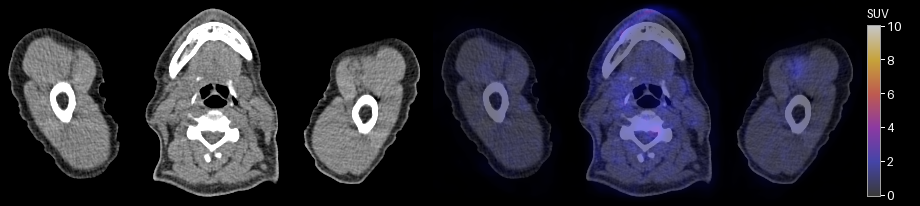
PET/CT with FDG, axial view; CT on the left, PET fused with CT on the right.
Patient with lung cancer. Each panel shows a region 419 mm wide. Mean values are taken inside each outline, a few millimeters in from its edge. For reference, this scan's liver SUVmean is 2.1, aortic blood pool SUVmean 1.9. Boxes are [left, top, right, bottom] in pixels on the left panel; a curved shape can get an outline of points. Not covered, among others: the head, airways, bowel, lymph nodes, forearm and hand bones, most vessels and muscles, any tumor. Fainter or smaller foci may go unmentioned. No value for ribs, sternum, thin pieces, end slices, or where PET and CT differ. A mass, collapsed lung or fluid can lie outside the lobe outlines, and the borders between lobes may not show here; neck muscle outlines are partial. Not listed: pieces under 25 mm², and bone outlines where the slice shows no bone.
Level of the middle cervical spine.
The left humerus is at [352, 95, 377, 134], SUVmean 0.6. The right humerus is at [50, 82, 75, 123], SUVmean 0.6. The cervical vertebrae (parts of two levels) are at [187, 116, 238, 150] and [204, 154, 209, 161].